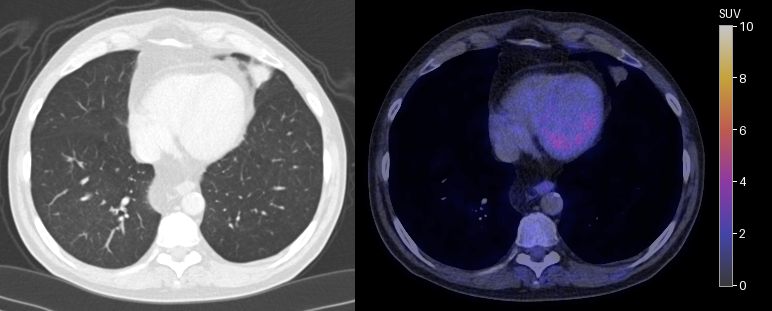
PET/CT with FDG, axial view (lung window); left: CT; right: fused PET/CT.
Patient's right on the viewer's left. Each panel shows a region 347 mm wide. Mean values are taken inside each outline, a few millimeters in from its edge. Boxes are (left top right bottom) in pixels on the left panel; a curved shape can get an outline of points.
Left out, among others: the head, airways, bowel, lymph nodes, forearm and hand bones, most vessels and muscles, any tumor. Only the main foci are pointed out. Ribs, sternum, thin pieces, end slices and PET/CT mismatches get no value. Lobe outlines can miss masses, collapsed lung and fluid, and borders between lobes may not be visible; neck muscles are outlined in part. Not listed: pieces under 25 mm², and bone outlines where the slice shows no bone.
Chest.
Left lower lobe (200 87 322 262): SUVmean about 0.2. Right lower lobe, (30 132 160 268), SUVmean about 0.3. Right middle lobe, (30 49 139 143), SUVmean about 0.2. Left upper lobe at (247 67 293 108) and (229 52 259 69) and (215 55 226 59). Myocardium, outline 214,73 234,76 242,84 246,95 245,122 231,146 219,156 201,159 184,148 178,129 195,93, SUVmean about 2.1. Right atrium (127 106 173 159): SUVmean about 1.3. Left ventricle (192 81 237 145): SUVmean about 1.9. Right ventricle (146 72 213 131): SUVmean about 1.3. Aorta (181 192 203 214): SUVmean about 0.9. Inferior vena cava: (135 147 159 162). The left deep back muscles are at (184 266 239 285), SUVmean about 0.9. The right deep back muscles are at (132 266 173 286), SUVmean about 1.0. Sternum: (164 39 176 44). Vertebrae (parts of two levels) (158 213 197 246) and (186 252 197 259) and (158 257 199 276): SUVmean about 1.6. Right ribs at (61 61 80 74) and (29 100 42 120) and (24 153 29 180) and outline 37,220 40,221 49,237 56,243 60,254 74,266 61,259 44,242 37,228 and (123 263 145 273). The left ribs are at (258 49 282 66) and (307 93 322 116) and (323 150 330 182) and outline 312,223 314,223 313,231 303,245 288,259 277,265 269,266 285,257 292,244.